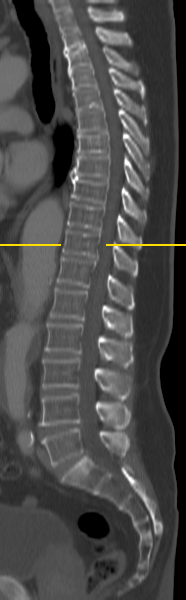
Sagittal CT along the spine; the yellow line, broken over the vertebra, marks the level of the next picture.
The line runs through the body of T11.
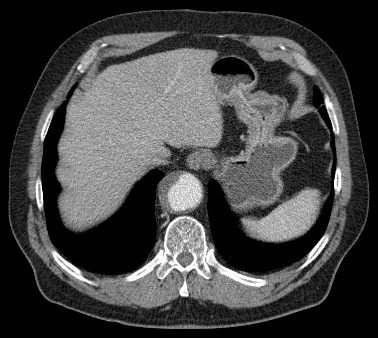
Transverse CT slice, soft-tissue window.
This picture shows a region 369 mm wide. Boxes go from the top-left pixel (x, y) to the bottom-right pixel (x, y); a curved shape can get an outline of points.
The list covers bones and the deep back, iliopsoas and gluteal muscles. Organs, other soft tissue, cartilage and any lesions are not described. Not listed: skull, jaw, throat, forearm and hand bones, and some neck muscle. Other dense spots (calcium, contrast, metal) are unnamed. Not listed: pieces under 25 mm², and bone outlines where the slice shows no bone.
[{"structure": "part of T10", "location": "(180, 280) to (187, 296)"}, {"structure": "T11 vertebra", "location": "(157, 217) to (210, 278)"}, {"structure": "left 8th rib", "location": "(327, 106) to (338, 133)"}, {"structure": "left 9th rib", "location": "(334, 169) to (339, 193)"}, {"structure": "left 10th rib", "location": "(299, 237) to (327, 268)"}, {"structure": "left 11th rib", "location": "outline (220, 265) (249, 279) (262, 280) (264, 284) (246, 284) (231, 278) (218, 270) and (207, 250) to (214, 263)"}, {"structure": "right 8th rib", "location": "(41, 111) to (51, 141)"}, {"structure": "right 9th rib", "location": "(37, 180) to (42, 208)"}, {"structure": "right 10th rib", "location": "(52, 252) to (96, 285)"}, {"structure": "right 11th rib", "location": "(128, 250) to (163, 279)"}, {"structure": "left deep back muscles", "location": "(189, 276) to (254, 304)"}, {"structure": "right deep back muscles", "location": "(115, 274) to (179, 304)"}]